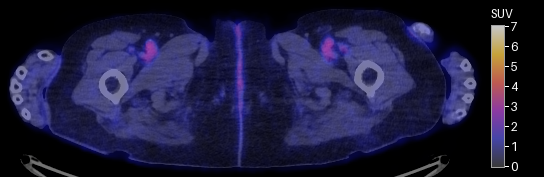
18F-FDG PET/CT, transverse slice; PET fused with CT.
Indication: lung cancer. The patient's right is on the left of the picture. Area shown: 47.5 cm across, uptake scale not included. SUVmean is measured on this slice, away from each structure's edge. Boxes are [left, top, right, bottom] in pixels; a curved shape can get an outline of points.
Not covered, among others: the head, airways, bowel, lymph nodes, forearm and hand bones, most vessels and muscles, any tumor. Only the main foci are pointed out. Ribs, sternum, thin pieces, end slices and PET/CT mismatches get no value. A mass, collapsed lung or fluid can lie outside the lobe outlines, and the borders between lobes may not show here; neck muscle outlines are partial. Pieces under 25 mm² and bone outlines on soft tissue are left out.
Level of the upper thighs, below the pelvic bones.
Left gluteus maximus [289, 102, 375, 144]: mean SUV 0.8. Right gluteus maximus [112, 109, 185, 142]: mean SUV 0.8. Left femur [354, 60, 384, 96]: mean SUV 0.6. Right femur [99, 69, 128, 103]: mean SUV 0.7.